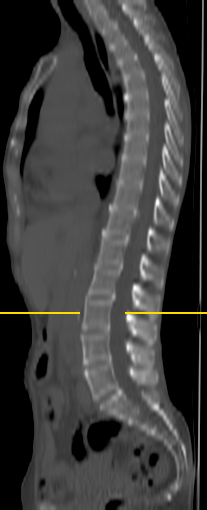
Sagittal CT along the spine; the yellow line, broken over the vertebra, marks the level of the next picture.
The line crosses the L3 vertebral body.
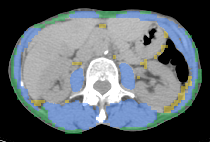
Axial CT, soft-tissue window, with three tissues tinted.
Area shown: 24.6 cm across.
Body composition at L3:
Yellow: visceral fat, 7 cm²
Green: subcutaneous fat, 20 cm²
Blue: skeletal muscle, 68 cm²